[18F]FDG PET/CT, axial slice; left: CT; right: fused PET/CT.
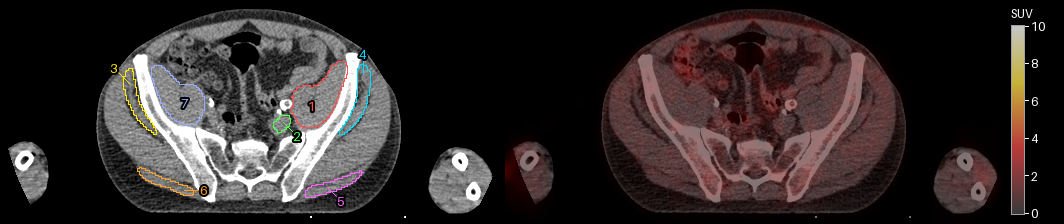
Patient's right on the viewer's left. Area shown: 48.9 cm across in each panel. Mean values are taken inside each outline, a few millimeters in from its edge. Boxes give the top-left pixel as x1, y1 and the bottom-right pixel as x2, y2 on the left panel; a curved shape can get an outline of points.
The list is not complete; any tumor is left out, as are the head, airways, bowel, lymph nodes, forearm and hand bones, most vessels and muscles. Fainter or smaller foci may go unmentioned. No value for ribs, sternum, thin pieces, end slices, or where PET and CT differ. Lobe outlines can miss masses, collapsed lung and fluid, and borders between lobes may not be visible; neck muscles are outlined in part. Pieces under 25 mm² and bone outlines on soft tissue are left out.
Pelvis.
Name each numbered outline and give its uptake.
1: left iliopsoas, SUVmean 0.8
2: left iliac vein
3: right gluteus minimus, SUVmean 0.8
4: left gluteus minimus, SUVmean 0.8
5: left gluteus maximus, SUVmean 0.6
6: right gluteus maximus, SUVmean 0.7
7: right iliopsoas, SUVmean 0.8
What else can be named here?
Left iliac artery: x1=280 y1=99 x2=292 y2=109
Right iliac artery: x1=207 y1=96 x2=213 y2=106
Right iliac vein: x1=207 y1=107 x2=216 y2=120
Left deep back muscles: x1=254 y1=182 x2=278 y2=200; SUVmean 0.7
Right deep back muscles: x1=219 y1=181 x2=244 y2=198; SUVmean 0.7
Left gluteus medius: outline 374,78 383,82 387,91 383,137 366,157 352,166 314,180 311,175 323,156 349,135 367,114; SUVmean 0.9
Right gluteus medius: outline 113,85 119,88 122,103 132,120 184,165 184,177 163,174 120,146 106,123 105,115 106,91; SUVmean 0.8
Left ilium: outline 347,53 359,56 352,109 310,168 298,194 283,201 282,181 307,141 305,133 318,128 336,107 348,74; SUVmean 1.2
Right ilium: outline 137,55 145,55 147,59 150,81 161,109 177,124 195,128 196,143 215,176 215,200 202,197 187,165 146,114 134,66; SUVmean 1.1
Sacrum: x1=197 y1=130 x2=304 y2=192; SUVmean 1.0